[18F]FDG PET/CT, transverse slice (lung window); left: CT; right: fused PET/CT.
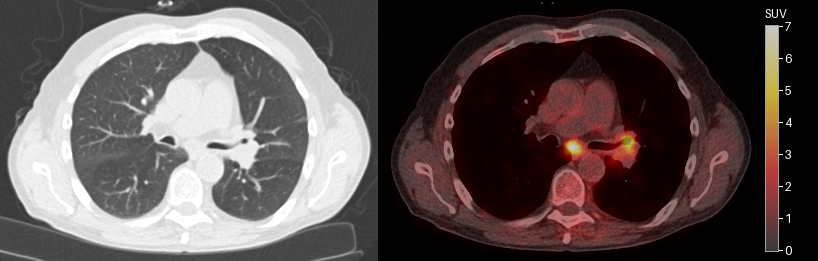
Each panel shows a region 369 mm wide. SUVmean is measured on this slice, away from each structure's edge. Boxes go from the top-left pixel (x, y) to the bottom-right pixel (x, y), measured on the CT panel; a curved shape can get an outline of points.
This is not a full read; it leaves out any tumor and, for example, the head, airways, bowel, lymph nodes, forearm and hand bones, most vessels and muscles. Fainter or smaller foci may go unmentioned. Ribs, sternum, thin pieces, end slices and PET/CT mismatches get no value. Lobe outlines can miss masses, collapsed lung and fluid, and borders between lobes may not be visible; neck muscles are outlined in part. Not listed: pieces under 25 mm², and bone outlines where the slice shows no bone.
The slice passes through the chest.
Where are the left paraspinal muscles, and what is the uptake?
At (192, 224) to (231, 241); mean SUV 1.4.
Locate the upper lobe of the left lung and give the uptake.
At (199, 38) to (308, 160); mean SUV 0.3.
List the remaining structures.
Left ribs: (241, 32) to (272, 54) and (296, 79) to (308, 98) and (309, 119) to (315, 135) and (302, 156) to (312, 178) and (261, 199) to (294, 226)
Aorta: (165, 79) to (200, 111) and (196, 153) to (223, 181); mean SUV 1.2
Sternum: (171, 26) to (203, 42)
Left scapula: outline (340, 151) (345, 153) (345, 158) (331, 167) (325, 190) (309, 205) (310, 200) (319, 194) (326, 183) (327, 168) (331, 157)
Upper lobe of the right lung: (70, 42) to (198, 168); mean SUV 0.3
Vertebrae (parts of two levels): (171, 170) to (201, 206) and (165, 212) to (211, 226) and (182, 232) to (187, 242); mean SUV 1.8
Right ribs: (99, 41) to (134, 64) and (68, 85) to (78, 101) and (62, 115) to (70, 128) and (62, 142) to (70, 161) and (73, 181) to (90, 209) and (126, 204) to (169, 226)
Right scapula: outline (34, 163) (41, 163) (49, 168) (53, 190) (62, 201) (71, 207) (72, 212) (69, 212) (54, 195) (48, 178) (33, 169)
Right paraspinal muscles: (145, 222) to (180, 240); mean SUV 0.9
Lower lobe of the right lung: (76, 144) to (187, 218); mean SUV 0.4
Pulmonary artery: (170, 79) to (231, 135) and (238, 144) to (254, 161); mean SUV 1.1
Lower lobe of the left lung: (212, 158) to (303, 220); mean SUV 0.4 away from the focus
There is a focus of increased uptake in the chest, near the midline, next to the lower lobe of the right lung and the pulmonary artery (peak above the display maximum of SUV 7), at (181, 139) to (202, 156). There is a focus of increased uptake in the chest, left of the midline, next to the pulmonary artery and the upper lobe of the left lung (SUV up to 6.4 here), at (238, 133) to (253, 151). There is a focus of increased uptake at the edge of the lower lobe of the left lung (SUV up to 2.9 here), at (229, 156) to (234, 162).